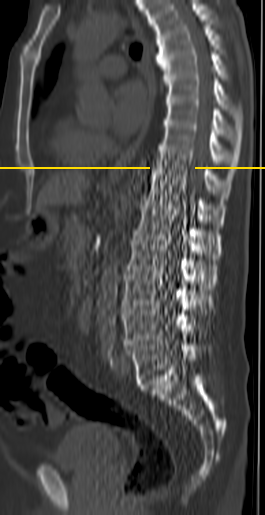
Sagittal CT along the spine; the yellow line, broken over the vertebra, marks the level of the next picture.
The line runs through the body of T11.
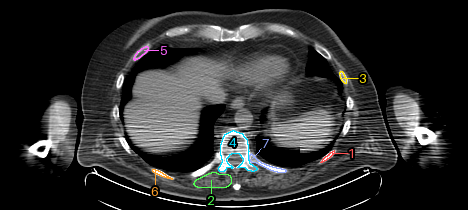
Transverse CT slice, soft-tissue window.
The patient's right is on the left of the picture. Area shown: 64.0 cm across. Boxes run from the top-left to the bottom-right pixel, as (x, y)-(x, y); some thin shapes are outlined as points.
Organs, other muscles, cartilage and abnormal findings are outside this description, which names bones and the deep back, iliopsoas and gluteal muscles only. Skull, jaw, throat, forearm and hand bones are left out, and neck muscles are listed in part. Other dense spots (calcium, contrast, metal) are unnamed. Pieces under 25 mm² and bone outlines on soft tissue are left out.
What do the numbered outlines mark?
1: left 10th rib
2: right deep back muscles
3: left 7th rib
4: T11 vertebra
5: right 6th rib
6: right 10th rib
7: left 11th rib
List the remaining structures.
Part of T10: (234, 184)-(239, 189)
Left 6th rib: (317, 46)-(330, 59)
Left 8th rib: (347, 97)-(352, 108)
Left 9th rib: (343, 121)-(350, 133)
Right 7th rib: (117, 75)-(122, 87)
Right 8th rib: (114, 106)-(118, 117)
Right 9th rib: (119, 137)-(129, 152)
Right 11th rib: outline (217, 154) (221, 159) (214, 163) (209, 169) (196, 176) (191, 174) (210, 164)
Sternum: (219, 29)-(243, 40)
Left humerus: (415, 129)-(429, 141)
Right humerus: (37, 141)-(51, 155)
Left deep back muscles: (241, 171)-(287, 188)